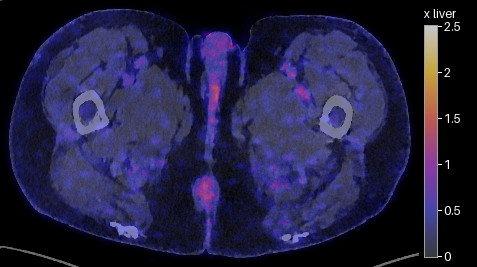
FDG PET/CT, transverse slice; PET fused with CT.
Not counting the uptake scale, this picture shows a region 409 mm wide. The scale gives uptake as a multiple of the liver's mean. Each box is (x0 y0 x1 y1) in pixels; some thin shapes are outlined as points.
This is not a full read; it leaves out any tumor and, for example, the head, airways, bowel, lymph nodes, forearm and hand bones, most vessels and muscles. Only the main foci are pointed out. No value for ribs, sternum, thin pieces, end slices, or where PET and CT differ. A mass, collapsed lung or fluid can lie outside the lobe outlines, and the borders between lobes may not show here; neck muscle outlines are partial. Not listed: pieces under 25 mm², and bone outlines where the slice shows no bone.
Level of the upper thighs, below the pelvic bones.
Left gluteus maximus (268 160 358 232): mean uptake 0.3 times the liver's. Right gluteus maximus (55 150 147 221): mean uptake 0.3 times the liver's. Left femur (319 93 352 138): mean uptake 0.3 times the liver's. Right femur, (72 89 108 134), mean uptake 0.3 times the liver's.